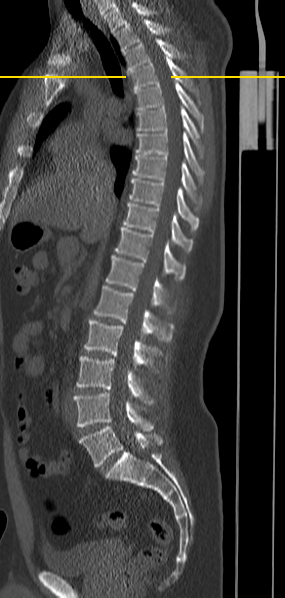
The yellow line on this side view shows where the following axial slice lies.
The line runs through the body of T4.
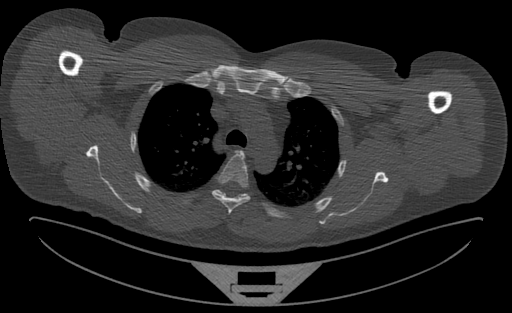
Axial CT, bone window.
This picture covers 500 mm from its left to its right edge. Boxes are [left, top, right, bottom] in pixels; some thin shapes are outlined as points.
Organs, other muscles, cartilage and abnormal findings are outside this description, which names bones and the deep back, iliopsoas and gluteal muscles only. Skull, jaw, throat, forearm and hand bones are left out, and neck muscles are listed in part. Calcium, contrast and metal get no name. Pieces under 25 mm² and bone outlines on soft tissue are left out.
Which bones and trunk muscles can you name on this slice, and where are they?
[{"structure": "T4 vertebra", "location": "[218, 150, 247, 186] and outline 212,191 219,192 229,198 248,195 250,199 232,208 229,213 228,207 217,199 212,194"}, {"structure": "left 1st rib", "location": "[289, 80, 310, 97]"}, {"structure": "left 2nd rib", "location": "[332, 106, 342, 123]"}, {"structure": "left 3rd rib", "location": "[338, 160, 345, 176]"}, {"structure": "left 4th rib", "location": "[315, 197, 331, 213]"}, {"structure": "left 5th rib", "location": "[262, 203, 287, 217]"}, {"structure": "right 1st rib", "location": "[184, 72, 207, 86]"}, {"structure": "right 2nd rib", "location": "[149, 81, 162, 94]"}, {"structure": "right 3rd rib", "location": "[131, 134, 136, 151]"}, {"structure": "right 4th rib", "location": "[135, 174, 150, 191]"}, {"structure": "sternum", "location": "[222, 65, 272, 93]"}, {"structure": "left clavicle", "location": "[268, 86, 280, 97]"}, {"structure": "right clavicle", "location": "[216, 81, 227, 93]"}, {"structure": "left humerus", "location": "[427, 90, 452, 113]"}, {"structure": "right humerus", "location": "[58, 50, 83, 76]"}, {"structure": "left scapula", "location": "outline 378,171 384,172 387,181 377,182 362,204 346,214 330,216 323,223 319,221 332,212 341,213 357,206 370,191 374,176"}, {"structure": "right scapula", "location": "outline 93,145 98,147 99,168 102,176 125,202 140,208 140,212 131,209 121,201 100,177 96,161 86,155 87,150"}, {"structure": "left deep back muscles", "location": "[234, 204, 265, 228]"}, {"structure": "right deep back muscles", "location": "[192, 198, 225, 222]"}]